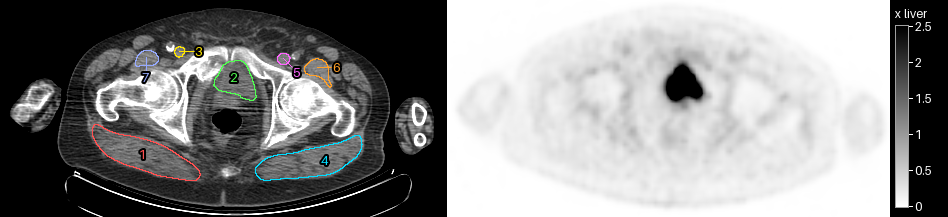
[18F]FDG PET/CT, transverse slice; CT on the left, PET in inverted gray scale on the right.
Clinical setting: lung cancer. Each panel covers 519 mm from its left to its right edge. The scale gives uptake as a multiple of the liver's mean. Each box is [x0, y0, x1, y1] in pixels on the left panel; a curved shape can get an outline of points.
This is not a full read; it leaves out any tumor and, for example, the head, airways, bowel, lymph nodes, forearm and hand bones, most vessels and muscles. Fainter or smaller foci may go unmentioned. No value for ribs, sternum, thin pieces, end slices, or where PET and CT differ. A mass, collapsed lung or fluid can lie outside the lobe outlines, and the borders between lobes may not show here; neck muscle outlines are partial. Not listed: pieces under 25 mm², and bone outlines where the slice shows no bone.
Pelvic level.
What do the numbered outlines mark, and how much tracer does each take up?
1: right gluteus maximus, mean uptake 0.2 times the liver's
2: urinary bladder, peak over 2.5 x liver, where the scale ends
3: right femoral vein
4: left gluteus maximus, mean uptake 0.2 times the liver's
5: left femoral vein
6: left iliopsoas, mean uptake 0.2 times the liver's
7: right iliopsoas, mean uptake 0.3 times the liver's
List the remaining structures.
Left femoral artery: [291, 52, 299, 60]
Right femoral artery: [166, 42, 173, 51]
Left acetabulum, superior pubic ramus and ischium: outline 240,48 248,50 271,66 295,75 281,87 280,100 292,116 308,123 303,129 267,148 263,147 263,143 272,123 272,85 269,80 255,75 243,59 231,58 233,50; mean uptake 0.5 times the liver's
Right acetabulum, ischium and pubic bone: outline 215,48 225,50 222,55 217,54 214,57 215,74 207,80 193,78 186,84 184,125 188,141 183,142 158,125 150,114 155,110 168,108 181,98 181,85 170,72 178,69 197,53; mean uptake 0.4 times the liver's
Coccyx or lowest sacrum: [222, 168, 234, 175]
Left femur: [280, 77, 354, 136]; mean uptake 0.1 times the liver's
Right femur: [96, 70, 178, 120]; mean uptake 0.2 times the liver's